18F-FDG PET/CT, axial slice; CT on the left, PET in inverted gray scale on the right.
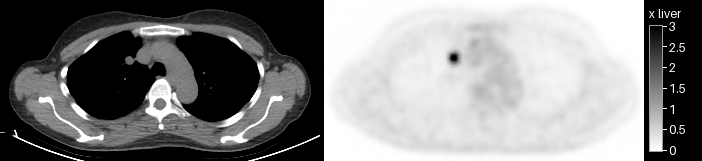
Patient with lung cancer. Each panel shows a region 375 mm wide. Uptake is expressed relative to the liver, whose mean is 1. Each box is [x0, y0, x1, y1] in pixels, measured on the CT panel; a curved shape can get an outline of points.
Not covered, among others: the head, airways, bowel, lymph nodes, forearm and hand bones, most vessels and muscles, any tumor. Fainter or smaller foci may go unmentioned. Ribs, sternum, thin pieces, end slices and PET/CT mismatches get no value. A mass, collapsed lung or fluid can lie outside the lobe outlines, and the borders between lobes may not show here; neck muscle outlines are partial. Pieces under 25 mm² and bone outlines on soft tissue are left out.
Thoracic level.
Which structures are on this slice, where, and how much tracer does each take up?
[{"structure": "left lower lobe", "location": "[184, 106, 228, 121]"}, {"structure": "left upper lobe", "location": "[177, 33, 258, 116]", "uptake": "mean uptake 0.2 times the liver's"}, {"structure": "right upper lobe", "location": "[67, 31, 153, 119]", "uptake": "mean uptake 0.2 times the liver's"}, {"structure": "aorta", "location": "[156, 44, 197, 103]", "uptake": "mean uptake 0.6 times the liver's"}, {"structure": "left deep back muscles", "location": "[164, 115, 190, 131]", "uptake": "mean uptake 0.3 times the liver's"}, {"structure": "right deep back muscles", "location": "[129, 116, 156, 132]", "uptake": "mean uptake 0.3 times the liver's"}, {"structure": "left scapula", "location": "outline 273,96 281,96 281,99 273,101 264,118 243,134 245,140 221,140 222,137 234,136 257,122 265,114 269,101"}, {"structure": "right scapula", "location": "outline 40,97 49,97 52,101 56,113 62,119 75,126 86,135 102,135 102,138 89,139 84,141 78,140 78,131 74,127 60,119 56,115 52,105 49,102 41,102 39,100"}, {"structure": "sternum", "location": "[139, 25, 184, 35]"}, {"structure": "vertebra", "location": "[146, 80, 184, 120]"}, {"structure": "right ribs", "location": "[84, 41, 96, 52] and [61, 67, 66, 77] and [61, 84, 68, 96] and [72, 104, 87, 118]"}, {"structure": "left ribs", "location": "[227, 35, 240, 47] and [258, 63, 263, 76] and [250, 89, 260, 106] and [172, 93, 180, 107] and [219, 113, 241, 126]"}]
Focal uptake in the right lung field, in or next to the right upper lobe, at [125, 52, 134, 63]: peak over 3 x liver, where the scale ends.